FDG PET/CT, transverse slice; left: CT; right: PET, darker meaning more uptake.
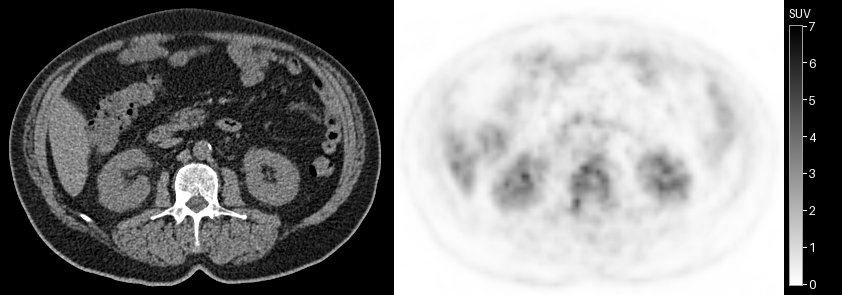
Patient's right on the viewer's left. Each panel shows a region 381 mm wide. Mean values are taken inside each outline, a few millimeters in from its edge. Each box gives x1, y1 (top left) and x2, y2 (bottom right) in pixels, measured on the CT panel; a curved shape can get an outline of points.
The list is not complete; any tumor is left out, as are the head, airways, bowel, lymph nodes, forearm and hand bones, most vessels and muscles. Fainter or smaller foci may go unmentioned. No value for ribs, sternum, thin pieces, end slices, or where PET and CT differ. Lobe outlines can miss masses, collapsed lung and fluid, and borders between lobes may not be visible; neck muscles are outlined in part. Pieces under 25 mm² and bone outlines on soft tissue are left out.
Abdomen.
Outlined structures:
- Left kidney: x1=244 y1=148 x2=298 y2=204; mean SUV 2.6
- Right kidney: x1=97 y1=148 x2=150 y2=211; mean SUV 2.5
- Liver: x1=48 y1=98 x2=89 y2=195; mean SUV 1.7
- Pancreas: x1=171 y1=108 x2=201 y2=127; mean SUV 1.6
- Aorta: x1=193 y1=139 x2=210 y2=158; mean SUV 1.7
- IVC: x1=160 y1=138 x2=179 y2=147
- Left paraspinal muscles: x1=202 y1=218 x2=272 y2=261; mean SUV 0.7
- Right paraspinal muscles: x1=119 y1=221 x2=192 y2=261; mean SUV 0.6
- Left psoas muscle: x1=222 y1=168 x2=241 y2=204; mean SUV 0.7
- Right psoas muscle: x1=156 y1=173 x2=169 y2=204; mean SUV 0.7
- Vertebra: outline 190,164 212,168 219,206 246,216 202,215 196,230 198,244 192,215 185,215 178,223 172,214 151,218 176,203 177,172; mean SUV 3.2
- Right rib: x1=80 y1=215 x2=89 y2=220
Increased uptake in or close to the right kidney lies at x1=127 y1=173 x2=134 y2=180; SUV up to 5.0 here.